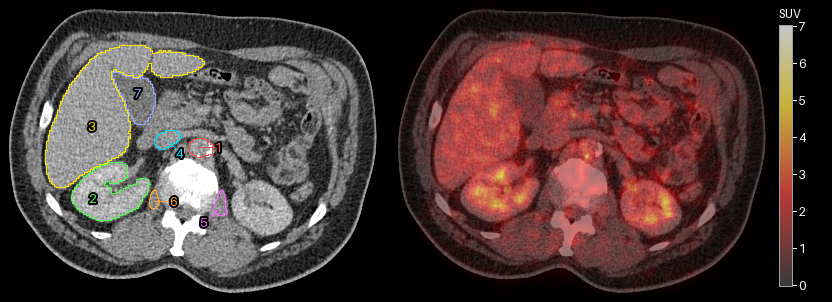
PET/CT with FDG, axial slice; CT on the left, PET fused with CT on the right.
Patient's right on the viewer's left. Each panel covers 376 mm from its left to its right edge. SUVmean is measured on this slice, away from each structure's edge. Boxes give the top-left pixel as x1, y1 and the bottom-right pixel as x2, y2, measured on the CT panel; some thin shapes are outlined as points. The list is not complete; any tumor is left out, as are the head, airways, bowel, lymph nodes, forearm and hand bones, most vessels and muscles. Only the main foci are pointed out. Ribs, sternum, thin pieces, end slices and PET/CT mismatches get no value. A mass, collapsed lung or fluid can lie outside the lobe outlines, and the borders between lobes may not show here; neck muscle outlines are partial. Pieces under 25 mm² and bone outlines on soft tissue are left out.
Abdominal level.
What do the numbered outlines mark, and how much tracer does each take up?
1: aorta, SUVmean 2.4
2: right kidney, SUVmean 2.8
3: liver, SUVmean 2.2
4: inferior vena cava, SUVmean 1.4
5: left psoas
6: right psoas
7: gallbladder, SUVmean 1.2
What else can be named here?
Left kidney: x1=231 y1=181 x2=292 y2=234; SUVmean 2.6
Pancreas: x1=162 y1=102 x2=201 y2=127; SUVmean 2.0
Left deep back muscles: x1=185 y1=228 x2=249 y2=271; SUVmean 0.9
Right deep back muscles: x1=109 y1=221 x2=172 y2=257; SUVmean 1.1
Vertebrae (parts of two levels): x1=165 y1=159 x2=216 y2=206 and x1=162 y1=212 x2=173 y2=224 and x1=193 y1=215 x2=205 y2=234 and outline 173,216 180,225 193,221 196,227 196,231 188,231 182,236 182,254 179,255 171,252 176,241 176,232 172,226 166,226; SUVmean 1.8
Right ribs: x1=40 y1=102 x2=51 y2=126 and x1=46 y1=193 x2=61 y2=214 and x1=92 y1=232 x2=108 y2=237
Left ribs: x1=310 y1=204 x2=325 y2=224 and x1=262 y1=242 x2=279 y2=249
On PET there is increased uptake at x1=274 y1=198 x2=279 y2=206 and x1=277 y1=210 x2=281 y2=215, in or next to the left kidney (brightest of these: peak SUV 4.9 in this picture). Increased uptake in or close to the right kidney lies at x1=104 y1=200 x2=113 y2=206 and x1=107 y1=170 x2=114 y2=179; brightest of these: peak SUV 5.0 in this picture.